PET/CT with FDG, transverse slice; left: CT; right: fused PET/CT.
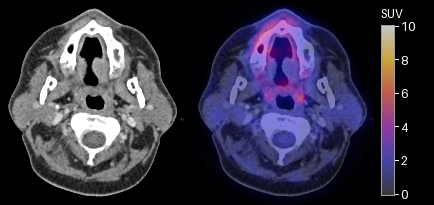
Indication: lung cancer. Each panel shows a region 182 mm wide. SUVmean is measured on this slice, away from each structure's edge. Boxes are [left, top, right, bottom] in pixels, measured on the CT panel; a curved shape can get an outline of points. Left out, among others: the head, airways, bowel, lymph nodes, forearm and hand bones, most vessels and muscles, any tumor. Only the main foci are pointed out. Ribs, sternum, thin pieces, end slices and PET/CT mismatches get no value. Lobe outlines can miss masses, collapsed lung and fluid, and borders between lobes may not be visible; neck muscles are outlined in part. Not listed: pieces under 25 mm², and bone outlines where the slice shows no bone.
Level of the upper cervical spine.
| Structure | Location | Uptake |
|---|---|---|
| cervical vertebra | [73, 114, 118, 143] and [85, 147, 99, 163] | SUVmean about 2.0 |
Focal uptake at the level of the upper neck, near the midline, in front of the spine, at [75, 79, 116, 103]: peak SUV 5.2 in this picture. Focal uptake at the level of the upper neck, over 4 cm in front of the spine, at [63, 17, 105, 62]: peak SUV 5.1 in this picture. A focus of increased uptake lies at the level of the upper neck, over 4 cm in front of the spine, near the midline, at [97, 43, 110, 60]; peak SUV 4.2 in this picture.